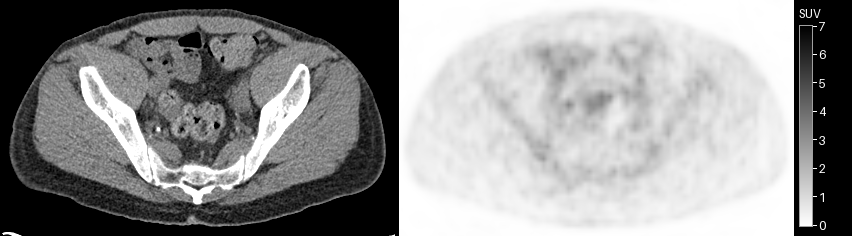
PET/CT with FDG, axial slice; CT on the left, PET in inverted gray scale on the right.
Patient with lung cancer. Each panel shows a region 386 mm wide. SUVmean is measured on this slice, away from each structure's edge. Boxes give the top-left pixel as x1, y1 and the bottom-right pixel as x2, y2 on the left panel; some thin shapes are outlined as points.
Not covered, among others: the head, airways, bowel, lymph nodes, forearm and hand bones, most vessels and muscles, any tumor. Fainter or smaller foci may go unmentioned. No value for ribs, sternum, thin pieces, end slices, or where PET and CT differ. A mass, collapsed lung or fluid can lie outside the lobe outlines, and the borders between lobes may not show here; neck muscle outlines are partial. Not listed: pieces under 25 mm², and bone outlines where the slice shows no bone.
The slice passes through the pelvis.
Left iliac artery at x1=237 y1=74 x2=247 y2=88. The left iliac vein is at x1=232 y1=88 x2=250 y2=112, SUVmean 2.0. Right iliac vein: x1=148 y1=80 x2=159 y2=96. Right deep back muscles: x1=169 y1=190 x2=187 y2=198. The left gluteus maximus is at outline 331,151 338,151 338,162 322,175 282,185 256,198 243,199 240,196 243,188 283,163, SUVmean 0.6. Right gluteus maximus outline 42,148 79,151 114,163 148,183 154,196 135,195 116,185 66,169 49,158: SUVmean 0.6. Left gluteus medius, x1=275 y1=69 x2=356 y2=158, SUVmean 0.8. The right gluteus medius is at x1=35 y1=79 x2=122 y2=156, SUVmean 0.7. Left gluteus minimus outline 323,69 333,69 336,73 330,96 313,121 294,130 292,122 311,101 314,79: SUVmean 1.0. The right gluteus minimus is at outline 62,68 70,69 74,74 82,98 107,125 107,135 78,115 66,101 57,82 58,69, SUVmean 0.8. Left iliopsoas, x1=249 y1=43 x2=319 y2=99, SUVmean 0.9. The right iliopsoas is at x1=75 y1=46 x2=145 y2=104, SUVmean 0.9. Left ilium, outline 299,63 308,71 307,102 271,145 256,170 245,176 246,156 259,135 263,106 285,87, SUVmean 1.5. Right ilium outline 83,66 93,66 108,90 133,111 147,148 150,172 145,178 135,169 108,123 83,96 80,79: SUVmean 1.5. Sacrum outline 149,148 169,170 178,170 185,165 225,170 242,157 242,178 230,189 215,184 210,192 202,194 201,202 197,204 179,185 163,187 155,184: SUVmean 1.5.